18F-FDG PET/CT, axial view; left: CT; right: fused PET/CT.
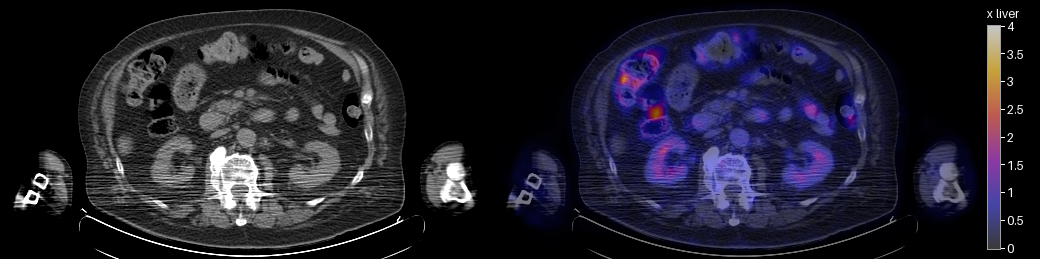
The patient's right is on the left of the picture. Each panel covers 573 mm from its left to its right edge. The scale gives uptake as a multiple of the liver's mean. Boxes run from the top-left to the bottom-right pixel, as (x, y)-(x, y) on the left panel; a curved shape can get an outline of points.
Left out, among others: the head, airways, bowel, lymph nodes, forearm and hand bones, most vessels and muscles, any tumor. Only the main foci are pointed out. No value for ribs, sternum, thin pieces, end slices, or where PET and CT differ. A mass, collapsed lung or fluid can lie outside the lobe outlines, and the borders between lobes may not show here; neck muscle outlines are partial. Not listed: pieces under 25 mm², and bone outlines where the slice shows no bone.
Abdominal level.
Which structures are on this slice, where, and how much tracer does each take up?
| Structure | Location | Uptake |
|---|---|---|
| left kidney | (288, 141)-(340, 187) | about 1.1 x liver |
| right kidney | (151, 136)-(194, 185) | about 1.2 x liver |
| liver | (118, 136)-(132, 155) | - |
| pancreas | (211, 100)-(240, 119) | about 0.5 x liver |
| stomach with its contents | (174, 63)-(205, 94) | about 0.5 x liver |
| aorta | (236, 128)-(255, 146) | about 0.8 x liver |
| IVC | (213, 129)-(227, 136) | - |
| left paraspinal muscles | (249, 200)-(301, 227) | about 0.3 x liver |
| right paraspinal muscles | (193, 203)-(233, 227) | about 0.3 x liver |
| left psoas muscle | (265, 169)-(272, 184) | - |
| right psoas muscle | (205, 183)-(212, 192) | - |
| left humerus | (453, 177)-(460, 181) | - |
| vertebrae (parts of two levels) | (210, 154)-(272, 208) and (246, 199)-(252, 206) and (228, 201)-(235, 207) and (236, 217)-(245, 225) | about 0.8 x liver |
| right ribs | (116, 158)-(122, 173) and (152, 200)-(165, 207) | - |
| left ribs | (365, 126)-(371, 139) and (353, 171)-(362, 183) and (308, 198)-(323, 205) | - |
There is increased uptake outside the named organs at (157, 106)-(168, 119) and (127, 75)-(135, 83) (highest among them: up to 3.1 x liver).